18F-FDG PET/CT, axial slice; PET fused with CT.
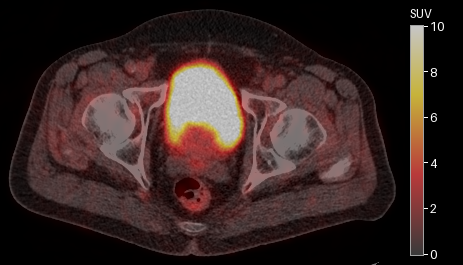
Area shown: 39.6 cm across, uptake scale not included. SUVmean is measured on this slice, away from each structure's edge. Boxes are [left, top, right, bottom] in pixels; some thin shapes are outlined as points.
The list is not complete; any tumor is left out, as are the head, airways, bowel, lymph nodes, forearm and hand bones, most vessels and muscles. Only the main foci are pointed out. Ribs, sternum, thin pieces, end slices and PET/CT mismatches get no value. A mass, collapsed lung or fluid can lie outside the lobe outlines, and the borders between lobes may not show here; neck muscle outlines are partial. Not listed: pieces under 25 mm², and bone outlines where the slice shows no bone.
The slice passes through the pelvis.
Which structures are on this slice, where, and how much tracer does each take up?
| Structure | Location | Uptake |
|---|---|---|
| urinary bladder | [164, 60, 242, 156] | peak over SUV 10, where the scale ends |
| left external iliac or femoral artery | [275, 74, 285, 86] | - |
| right external iliac or femoral artery | [124, 60, 136, 72] | - |
| left external iliac or femoral vein | [263, 77, 276, 92] | - |
| right external iliac or femoral vein | [135, 63, 148, 79] | - |
| left gluteus maximus | outline 366,171 371,177 371,187 357,203 294,216 232,235 220,230 226,217 250,202 306,188 343,184 | SUVmean about 0.7 |
| right gluteus maximus | outline 38,159 58,173 137,197 162,216 165,227 160,232 152,232 115,216 44,195 33,186 30,178 32,165 | SUVmean about 0.6 |
| right gluteus medius | [44, 111, 68, 161] | SUVmean about 1.3 |
| right gluteus minimus | [61, 125, 75, 150] | - |
| left iliopsoas | [281, 76, 323, 102] | SUVmean about 0.8 |
| right iliopsoas | [89, 62, 126, 87] | SUVmean about 0.9 |
| left hip bone around the acetabulum | [240, 90, 294, 192] | SUVmean about 0.9 |
| right hip bone around the acetabulum | outline 163,83 168,83 165,101 151,111 146,127 142,157 146,179 141,184 125,166 109,158 101,150 101,145 120,139 129,130 132,113 137,116 132,105 121,98 123,91 135,87 159,87 | SUVmean about 0.9 |
| coccyx or lowest sacrum | [181, 222, 205, 232] | - |
| left femur | [269, 107, 328, 162] and [322, 154, 351, 179] | SUVmean about 0.5 |
| right femur | [81, 93, 135, 146] and [64, 149, 71, 156] | SUVmean about 0.6 |